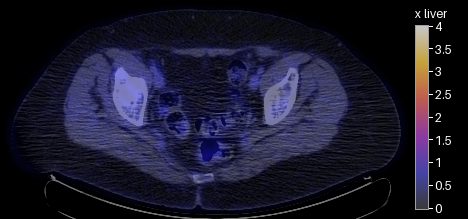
FDG PET/CT, axial view; fused image.
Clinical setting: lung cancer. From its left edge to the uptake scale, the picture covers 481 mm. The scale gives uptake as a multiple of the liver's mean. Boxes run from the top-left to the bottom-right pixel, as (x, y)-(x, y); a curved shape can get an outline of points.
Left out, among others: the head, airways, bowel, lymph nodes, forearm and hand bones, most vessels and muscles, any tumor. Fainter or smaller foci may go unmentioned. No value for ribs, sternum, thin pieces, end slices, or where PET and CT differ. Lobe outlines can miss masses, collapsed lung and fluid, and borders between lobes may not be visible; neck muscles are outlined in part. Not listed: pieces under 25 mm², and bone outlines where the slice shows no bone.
Pelvic level.
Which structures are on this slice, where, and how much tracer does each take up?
The left external iliac artery is at (257, 68)-(262, 75). Right external iliac artery: (150, 66)-(156, 73). Left external iliac vein: (249, 75)-(257, 90). Right external iliac or femoral vein at (154, 73)-(163, 89). The left gluteus maximus is at outline (324, 119) (336, 119) (334, 133) (324, 145) (285, 157) (246, 178) (233, 179) (227, 175) (227, 171) (241, 157) (268, 140) (288, 130), mean uptake 0.3 times the liver's. Right gluteus maximus, outline (70, 110) (83, 118) (113, 127) (146, 145) (175, 169) (181, 175) (181, 180) (174, 183) (160, 179) (110, 153) (77, 142) (67, 129) (66, 121), mean uptake 0.3 times the liver's. The left gluteus medius is at (290, 68)-(343, 124), mean uptake 0.3 times the liver's. The right gluteus medius is at (67, 66)-(98, 118), mean uptake 0.4 times the liver's. Left gluteus minimus, outline (306, 67) (313, 69) (312, 88) (301, 107) (290, 118) (301, 87) (302, 72), mean uptake 0.3 times the liver's. The right gluteus minimus is at (96, 66)-(119, 116), mean uptake 0.5 times the liver's. Left iliopsoas, (259, 54)-(302, 91), mean uptake 0.4 times the liver's. Right iliopsoas, (114, 52)-(150, 83), mean uptake 0.5 times the liver's. Left ilium (264, 68)-(298, 124): mean uptake 0.5 times the liver's. Right ilium and acetabulum (113, 68)-(146, 125): mean uptake 0.6 times the liver's. Coccyx or lowest sacrum: (186, 171)-(217, 182).